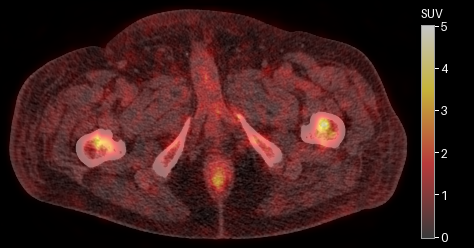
PET/CT with FDG, transverse slice; fused image.
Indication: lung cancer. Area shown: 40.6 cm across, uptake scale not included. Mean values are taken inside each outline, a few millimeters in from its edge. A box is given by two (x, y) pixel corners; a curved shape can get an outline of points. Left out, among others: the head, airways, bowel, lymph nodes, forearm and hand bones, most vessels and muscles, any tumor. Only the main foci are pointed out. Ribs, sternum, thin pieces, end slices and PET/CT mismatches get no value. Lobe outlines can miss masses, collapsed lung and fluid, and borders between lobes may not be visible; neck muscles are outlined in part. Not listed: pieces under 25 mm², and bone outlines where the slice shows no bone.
The slice passes through the pelvis.
Anatomy and uptake:
- Left gluteus maximus: (263, 161)-(356, 215); mean SUV 0.6
- Right gluteus maximus: (89, 178)-(185, 220); mean SUV 0.6
- Left iliopsoas muscle: (305, 96)-(319, 111)
- Right iliopsoas muscle: (102, 115)-(112, 126)
- Left ischiopubic ramus and ischium: outline (237, 113) (260, 136) (278, 147) (281, 152) (278, 163) (270, 166) (263, 160) (243, 131); mean SUV 1.7
- Right ischiopubic ramus and ischium: outline (188, 119) (189, 127) (181, 154) (165, 177) (156, 174) (154, 161) (176, 140); mean SUV 1.3
- Left femur: (301, 111)-(344, 147); mean SUV 2.2
- Right femur: (76, 128)-(124, 166); mean SUV 1.9